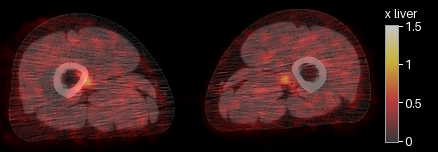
[18F]FDG PET/CT, axial slice; PET fused with CT.
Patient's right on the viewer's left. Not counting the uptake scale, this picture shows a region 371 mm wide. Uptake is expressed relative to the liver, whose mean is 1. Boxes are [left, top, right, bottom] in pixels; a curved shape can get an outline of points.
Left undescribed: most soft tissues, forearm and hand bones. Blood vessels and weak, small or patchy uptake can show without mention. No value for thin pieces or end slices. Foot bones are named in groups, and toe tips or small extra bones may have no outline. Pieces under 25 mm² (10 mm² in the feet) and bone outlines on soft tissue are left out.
Thighs.
Left femur [292, 56, 326, 92]: mean uptake 0.1 times the liver's. Right femur, [53, 62, 88, 98], mean uptake 0.2 times the liver's.